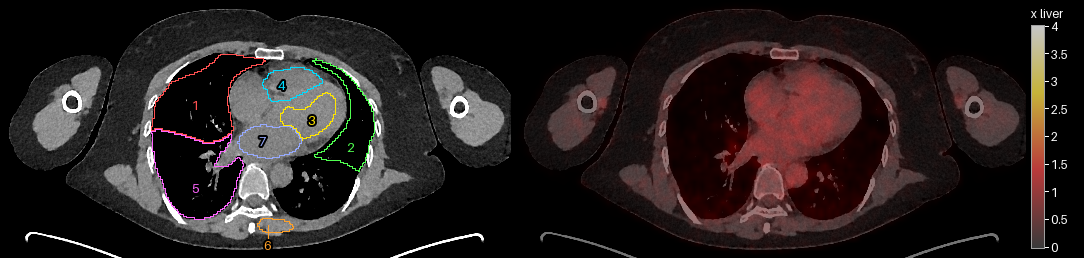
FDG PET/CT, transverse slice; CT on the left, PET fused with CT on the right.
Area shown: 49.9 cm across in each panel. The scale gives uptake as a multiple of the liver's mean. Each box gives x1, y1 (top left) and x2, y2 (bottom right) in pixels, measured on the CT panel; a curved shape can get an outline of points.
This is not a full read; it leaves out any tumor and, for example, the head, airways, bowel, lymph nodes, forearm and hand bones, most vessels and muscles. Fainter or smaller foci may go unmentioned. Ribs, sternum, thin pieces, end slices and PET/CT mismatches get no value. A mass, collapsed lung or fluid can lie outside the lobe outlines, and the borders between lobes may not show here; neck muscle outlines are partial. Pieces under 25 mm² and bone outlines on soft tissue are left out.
Thoracic level.
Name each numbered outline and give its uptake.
1: right middle lobe, mean uptake 0.2 times the liver's
2: left upper lobe, mean uptake 0.2 times the liver's
3: left ventricle, mean uptake 0.8 times the liver's
4: right ventricle, mean uptake 0.8 times the liver's
5: right lower lobe, mean uptake 0.3 times the liver's
6: left deep back muscles, mean uptake 0.3 times the liver's
7: left atrium, mean uptake 0.9 times the liver's
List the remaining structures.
Left lower lobe: x1=274 y1=155 x2=357 y2=219; mean uptake 0.4 times the liver's
Right upper lobe: outline 212,54 219,54 205,67 172,80 175,74 189,63
Myocardium: outline 323,82 333,84 343,92 346,115 327,140 308,146 303,139 318,135 333,121 336,98 325,91 304,108 294,108 288,105 288,101; mean uptake 0.6 times the liver's
Right atrium: x1=230 y1=78 x2=269 y2=123; mean uptake 0.8 times the liver's
Aorta: x1=271 y1=163 x2=293 y2=186; mean uptake 0.9 times the liver's
Right deep back muscles: x1=219 y1=216 x2=247 y2=234; mean uptake 0.3 times the liver's
Left humerus: x1=450 y1=95 x2=469 y2=117; mean uptake 0.1 times the liver's
Right humerus: x1=62 y1=89 x2=81 y2=113; mean uptake 0.1 times the liver's
Sternum: x1=254 y1=48 x2=283 y2=59
Vertebrae (parts of two levels): x1=238 y1=164 x2=270 y2=197 and x1=235 y1=207 x2=270 y2=217 and x1=248 y1=224 x2=254 y2=233; mean uptake 0.5 times the liver's
Right ribs: x1=166 y1=62 x2=187 y2=81 and x1=148 y1=95 x2=156 y2=108 and x1=143 y1=121 x2=150 y2=135 and x1=146 y1=147 x2=153 y2=172 and x1=163 y1=195 x2=184 y2=223
Left ribs: x1=347 y1=73 x2=358 y2=86 and x1=368 y1=99 x2=376 y2=112 and x1=374 y1=121 x2=379 y2=135 and x1=367 y1=146 x2=372 y2=166 and x1=342 y1=178 x2=358 y2=211